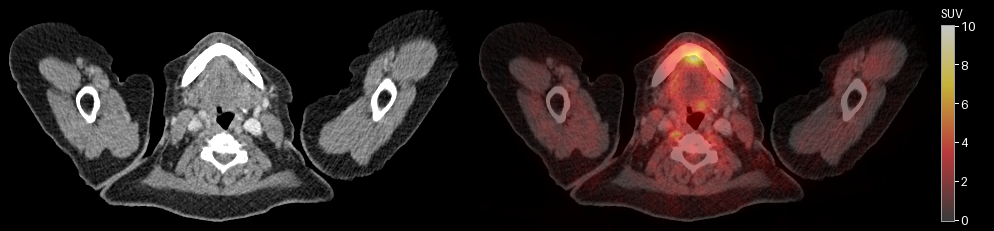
18F-FDG PET/CT, transverse slice; left: CT; right: fused PET/CT.
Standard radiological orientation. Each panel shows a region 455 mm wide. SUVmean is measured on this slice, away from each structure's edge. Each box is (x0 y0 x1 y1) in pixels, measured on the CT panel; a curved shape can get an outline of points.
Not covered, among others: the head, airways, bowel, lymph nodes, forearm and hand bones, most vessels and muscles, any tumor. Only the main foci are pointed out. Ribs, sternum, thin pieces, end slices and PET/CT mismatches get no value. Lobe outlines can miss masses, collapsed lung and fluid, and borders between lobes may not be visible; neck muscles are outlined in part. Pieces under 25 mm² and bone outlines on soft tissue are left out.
Level of the middle cervical spine.
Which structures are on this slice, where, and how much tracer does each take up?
Structures:
Left humerus: (371 78 396 121); SUVmean 0.7
Right humerus: (76 86 99 122); SUVmean 0.7
Cervical vertebrae (parts of two levels): (217 133 233 141) and (202 136 247 172)
An area of increased uptake lies at the level of the middle of the neck, near the midline, in front of the spine, covering (195 43 254 143); peak SUV 8.6 in this picture. A focus of increased uptake lies at the level of the middle of the neck, left of the midline, next to the spine, at (233 132 251 148); peak SUV 4.4 in this picture. At the edge of a vertebra, degenerative change or muscle can take up FDG; infection, inflammation or a tumor can look the same.